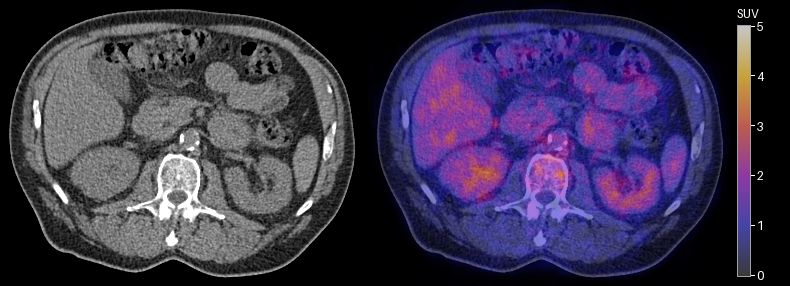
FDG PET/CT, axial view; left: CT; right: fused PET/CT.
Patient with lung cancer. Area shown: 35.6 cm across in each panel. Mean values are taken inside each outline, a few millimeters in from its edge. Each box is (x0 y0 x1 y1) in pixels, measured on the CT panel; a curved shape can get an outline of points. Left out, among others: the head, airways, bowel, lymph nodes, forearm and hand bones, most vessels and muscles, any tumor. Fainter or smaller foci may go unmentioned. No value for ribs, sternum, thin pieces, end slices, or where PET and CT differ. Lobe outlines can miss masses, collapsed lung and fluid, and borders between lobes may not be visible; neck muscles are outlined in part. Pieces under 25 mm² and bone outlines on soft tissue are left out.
Abdominal level.
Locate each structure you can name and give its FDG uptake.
Anatomy and uptake:
- Gallbladder: (88 59 129 101); mean SUV 1.2
- Left kidney: (224 155 291 213); mean SUV 2.2
- Right kidney: (70 148 139 199); mean SUV 2.2
- Liver: (44 42 123 167); mean SUV 1.9
- Pancreas: (158 97 189 125); mean SUV 1.5
- Spleen: (292 135 317 191); mean SUV 1.6
- Aorta: (180 129 199 148); mean SUV 1.8
- IVC: (155 126 174 136)
- Left paraspinal muscles: (181 217 254 259); mean SUV 0.7
- Right paraspinal muscles: (93 212 166 255); mean SUV 0.8
- Left psoas muscle: (203 163 225 205); mean SUV 1.1
- Right psoas muscle: (135 163 153 198); mean SUV 0.8
- Vertebrae (parts of two levels): outline 169,154 180,154 197,163 197,201 222,214 223,218 198,211 194,219 190,219 185,205 177,207 189,198 182,188 174,188 166,194 166,199 174,207 166,205 162,209 162,218 146,207 127,210 129,206 149,202 158,195 158,171 164,157 and (163 208 169 216) and (167 232 176 244); mean SUV 1.9
- Right ribs: (33 100 40 127) and (53 183 66 202)
- Left ribs: (323 122 336 158) and (298 199 313 215)